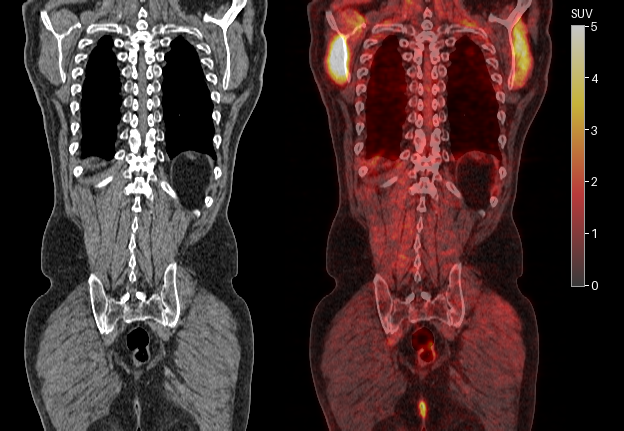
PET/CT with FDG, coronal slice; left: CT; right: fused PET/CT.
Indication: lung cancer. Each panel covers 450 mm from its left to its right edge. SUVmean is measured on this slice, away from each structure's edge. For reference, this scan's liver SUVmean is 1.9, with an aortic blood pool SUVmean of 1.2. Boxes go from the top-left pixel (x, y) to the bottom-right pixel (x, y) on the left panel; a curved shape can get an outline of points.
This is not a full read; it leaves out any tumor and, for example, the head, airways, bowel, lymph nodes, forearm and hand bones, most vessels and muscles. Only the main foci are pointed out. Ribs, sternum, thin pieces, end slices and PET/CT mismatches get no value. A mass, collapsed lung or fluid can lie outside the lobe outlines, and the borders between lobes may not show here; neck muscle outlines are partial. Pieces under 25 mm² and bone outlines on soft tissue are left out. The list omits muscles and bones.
The plane lies in the back part of the trunk.
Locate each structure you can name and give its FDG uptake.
| Structure | Location | Uptake |
|---|---|---|
| left lower lobe | (162, 36) to (215, 156) | SUVmean about 0.6, well below the liver |
| right lower lobe | (80, 37) to (121, 158) | SUVmean about 0.8, below the liver |
| spleen | (186, 152) to (194, 158) | - |
Increased uptake in the chest, right of the midline, next to the right scapula covers (42, 34) to (64, 81) (peak over SUV 5, where the scale ends). Increased uptake in the chest, left of the midline, next to the left scapula covers (227, 19) to (244, 80) (peak SUV 4.5 in this picture). There is a focus of increased uptake in the lower neck or upper chest, right of the midline, next to the right scapula (peak SUV 3.1 in this picture), at (69, 17) to (78, 25). There is a focus of increased uptake in the lower neck or upper chest, left of the midline, next to a left rib (peak SUV 2.9 in this picture), at (181, 22) to (188, 25). Focal uptake in the chest, right of the midline, next to the right scapula, at (73, 28) to (75, 31): peak SUV 2.7 in this picture.
There is also increased uptake at (136, 405) to (138, 408) (peak SUV 4.2 in this picture), outside the named organs.